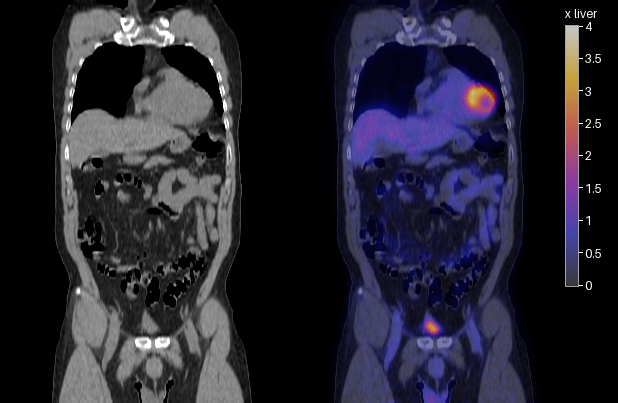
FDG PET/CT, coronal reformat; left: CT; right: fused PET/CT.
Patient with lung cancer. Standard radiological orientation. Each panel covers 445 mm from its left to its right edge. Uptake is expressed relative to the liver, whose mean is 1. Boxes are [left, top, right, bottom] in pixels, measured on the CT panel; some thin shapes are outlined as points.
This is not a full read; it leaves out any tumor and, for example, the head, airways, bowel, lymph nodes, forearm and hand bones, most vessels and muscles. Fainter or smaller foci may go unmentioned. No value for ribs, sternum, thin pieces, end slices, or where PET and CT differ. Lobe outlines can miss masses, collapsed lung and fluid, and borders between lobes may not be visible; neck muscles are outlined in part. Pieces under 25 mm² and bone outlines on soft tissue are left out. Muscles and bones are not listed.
The plane lies in the front part of the trunk.
The urinary bladder is at [142, 322, 157, 333], peak uptake 3.1 times the liver's mean. Gallbladder at [91, 150, 102, 155]. The liver is at [69, 109, 183, 168], mean uptake on this slice 0.9 times the whole liver's mean. Right middle lobe, [72, 75, 134, 118], mean uptake 0.3 times the liver's. Left upper lobe outline 164,47 193,47 196,53 200,53 210,62 217,78 218,93 221,97 221,115 219,115 216,94 212,87 208,86 207,83 200,83 195,77 189,77 180,68 171,65 171,62 167,61 165,53 162,52: mean uptake 0.2 times the liver's. The right upper lobe is at [78, 44, 143, 80], mean uptake 0.2 times the liver's. Pancreas, [144, 156, 173, 168], mean uptake 0.5 times the liver's. The stomach is at [169, 134, 190, 152] and [124, 153, 144, 165], mean uptake 0.5 times the liver's. Myocardium [179, 87, 211, 121]: peak uptake 3.8 times the liver's mean. The right atrium is at [133, 81, 145, 108]. Left ventricle [189, 94, 207, 115]: mean uptake 1.9 times the liver's. Right ventricle [145, 69, 193, 124]: mean uptake 0.8 times the liver's. Left external iliac or femoral artery at [187, 319, 197, 343]. Right external iliac or femoral artery: outline 113,312 115,312 116,321 107,349 106,341 108,340 109,336 111,316 113,315. Left femoral vein: [186, 331, 193, 346]. Right external iliac or femoral vein at [110, 322, 119, 349].